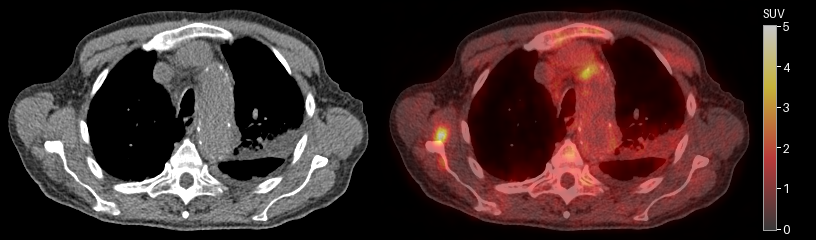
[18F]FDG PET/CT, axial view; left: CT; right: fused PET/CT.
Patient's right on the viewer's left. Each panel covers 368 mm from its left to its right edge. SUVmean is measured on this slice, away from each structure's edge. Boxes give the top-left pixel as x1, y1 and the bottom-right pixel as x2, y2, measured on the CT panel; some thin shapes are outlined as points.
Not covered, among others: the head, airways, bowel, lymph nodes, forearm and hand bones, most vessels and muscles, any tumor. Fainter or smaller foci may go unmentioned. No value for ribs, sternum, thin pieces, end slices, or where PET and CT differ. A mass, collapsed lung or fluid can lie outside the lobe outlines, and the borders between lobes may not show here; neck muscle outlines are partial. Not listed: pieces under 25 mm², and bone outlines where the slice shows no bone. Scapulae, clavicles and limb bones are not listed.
Chest.
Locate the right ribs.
At x1=143 y1=40 x2=153 y2=50 and x1=92 y1=69 x2=107 y2=94 and x1=82 y1=121 x2=87 y2=142 and x1=88 y1=158 x2=102 y2=177 and outline 166,164 170,167 168,177 147,191 122,191 115,188 117,185 150,180 158,176.
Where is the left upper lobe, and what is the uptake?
At x1=223 y1=40 x2=302 y2=154 and x1=220 y1=157 x2=282 y2=180; SUVmean 0.5.
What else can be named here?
Aorta: x1=199 y1=63 x2=236 y2=161; SUVmean 1.5
Right upper lobe: x1=88 y1=52 x2=184 y2=179; SUVmean 0.4
Right deep back muscles: x1=149 y1=194 x2=181 y2=214; SUVmean 1.0
Left deep back muscles: x1=191 y1=197 x2=222 y2=214; SUVmean 0.9
Vertebrae (parts of two levels): x1=171 y1=140 x2=201 y2=165 and x1=148 y1=168 x2=221 y2=202; SUVmean 1.7
Left ribs: x1=274 y1=49 x2=290 y2=74 and x1=306 y1=95 x2=313 y2=116 and x1=293 y1=135 x2=305 y2=164 and x1=203 y1=170 x2=218 y2=184 and x1=254 y1=178 x2=281 y2=193
Sternum: x1=165 y1=23 x2=228 y2=44
Focal uptake at the level of the chest, 12 cm right of the midline, at x1=53 y1=127 x2=66 y2=144: peak SUV 4.8 in this picture.